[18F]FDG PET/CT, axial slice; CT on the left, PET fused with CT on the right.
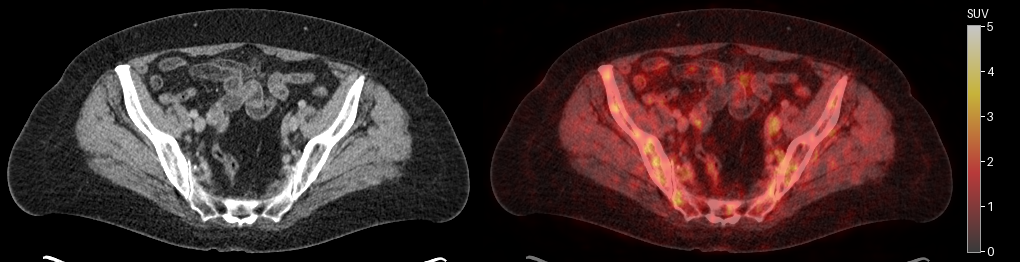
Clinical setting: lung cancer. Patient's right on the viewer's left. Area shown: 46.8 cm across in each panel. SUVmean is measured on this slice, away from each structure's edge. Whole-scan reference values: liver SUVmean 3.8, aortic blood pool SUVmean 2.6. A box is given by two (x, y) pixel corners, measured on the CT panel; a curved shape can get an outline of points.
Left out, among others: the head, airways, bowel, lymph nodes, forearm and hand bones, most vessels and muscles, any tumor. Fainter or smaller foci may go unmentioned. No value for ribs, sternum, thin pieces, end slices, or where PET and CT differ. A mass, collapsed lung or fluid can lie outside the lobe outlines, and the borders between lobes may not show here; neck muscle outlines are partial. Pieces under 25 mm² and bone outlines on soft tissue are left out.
Pelvis.
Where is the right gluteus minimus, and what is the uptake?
Outline (110, 79) (118, 82) (124, 107) (150, 142) (149, 146) (117, 118) (108, 100) (107, 84); SUVmean 1.1.
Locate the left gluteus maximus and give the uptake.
Outline (379, 165) (392, 168) (394, 175) (381, 183) (331, 198) (300, 220) (292, 223) (285, 220) (296, 205) (328, 182); SUVmean 1.0.
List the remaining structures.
Left iliopsoas: outline (347, 76) (354, 76) (355, 81) (332, 123) (315, 137) (305, 134) (296, 121) (299, 108) (306, 105) (318, 110); SUVmean 1.3
Right iliac vein: (193, 118)-(204, 130)
Left iliac artery: (298, 99)-(304, 107)
Left gluteus medius: (325, 93)-(407, 177); SUVmean 1.2
Right iliac artery: (190, 110)-(197, 117)
Right gluteus medius: (77, 90)-(163, 175); SUVmean 1.1
Right iliopsoas: (136, 84)-(189, 135); SUVmean 1.3
Left iliac vein: (287, 116)-(297, 130)
Left gluteus minimus: outline (365, 85) (372, 85) (378, 91) (369, 120) (360, 134) (338, 147) (338, 142) (358, 114) (359, 95); SUVmean 1.2
Left hip bone: outline (361, 76) (363, 84) (354, 120) (332, 145) (315, 178) (293, 198) (294, 168) (301, 161) (305, 147) (336, 120) (351, 88); SUVmean 1.8
Right gluteus maximus: outline (91, 156) (123, 165) (160, 184) (187, 202) (197, 215) (197, 223) (188, 223) (150, 198) (97, 174) (88, 166) (87, 159); SUVmean 0.9
Sacrum: outline (190, 171) (219, 215) (227, 212) (225, 199) (232, 199) (258, 201) (253, 208) (258, 217) (252, 223) (244, 221) (240, 224) (237, 221) (230, 223) (221, 215) (202, 220) (188, 198) and (261, 181)-(292, 221); SUVmean 1.8
Right hip bone: outline (117, 65) (129, 65) (130, 80) (144, 114) (177, 142) (187, 164) (187, 195) (182, 194) (168, 178) (153, 142) (128, 114); SUVmean 2.2